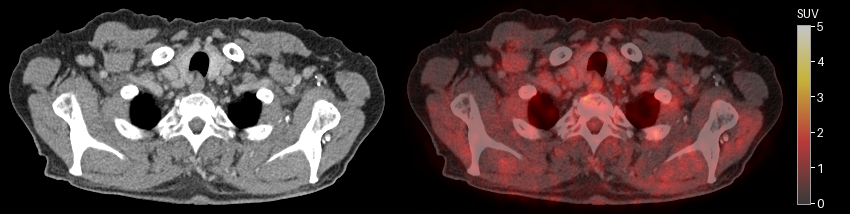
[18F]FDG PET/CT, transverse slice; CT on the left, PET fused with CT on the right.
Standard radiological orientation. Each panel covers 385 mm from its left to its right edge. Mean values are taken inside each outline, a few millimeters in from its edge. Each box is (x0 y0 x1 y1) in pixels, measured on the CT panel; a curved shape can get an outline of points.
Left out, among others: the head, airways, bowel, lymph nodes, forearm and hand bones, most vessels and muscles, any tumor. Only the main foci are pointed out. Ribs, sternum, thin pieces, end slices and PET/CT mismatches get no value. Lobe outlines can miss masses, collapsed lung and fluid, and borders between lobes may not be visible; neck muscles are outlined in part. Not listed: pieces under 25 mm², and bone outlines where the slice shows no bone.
The slice passes through the thoracic inlet.
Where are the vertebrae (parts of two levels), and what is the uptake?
At (180 93 214 115) and outline 184,115 191,116 186,125 193,135 201,134 206,126 206,120 201,116 209,115 216,126 229,133 228,139 207,135 195,151 186,135 176,134 164,139 163,133 179,123; SUVmean 1.5.
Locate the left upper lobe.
At (229 96 259 126).
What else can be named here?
Right clavicle: (151 47 173 64); SUVmean 0.5
Right thyroid lobe: (176 44 198 78)
Right upper lobe: (132 96 159 128)
Right scapula: outline 65,93 75,95 89,134 121,153 124,159 112,152 89,147 80,158 80,174 71,172 70,126 53,109 53,103; SUVmean 0.6
Left scapula: outline 320,100 330,102 338,111 339,119 322,135 316,181 310,181 309,162 299,150 266,163 274,154 298,141 311,118 314,104; SUVmean 0.5
Left ribs: (256 89 272 102) and (214 107 232 126) and (246 126 271 139)
Right ribs: (121 86 137 99) and (158 108 178 132) and (116 120 142 139)
Right deep back muscles: (158 136 191 166); SUVmean 0.7
Left thyroid lobe: (204 47 224 80); SUVmean 1.2
Left clavicle: (223 43 243 61); SUVmean 0.5
Left deep back muscles: (201 138 232 168); SUVmean 0.9